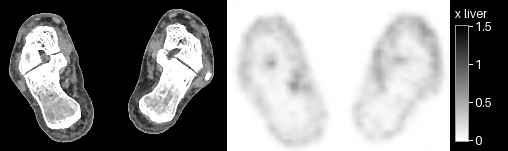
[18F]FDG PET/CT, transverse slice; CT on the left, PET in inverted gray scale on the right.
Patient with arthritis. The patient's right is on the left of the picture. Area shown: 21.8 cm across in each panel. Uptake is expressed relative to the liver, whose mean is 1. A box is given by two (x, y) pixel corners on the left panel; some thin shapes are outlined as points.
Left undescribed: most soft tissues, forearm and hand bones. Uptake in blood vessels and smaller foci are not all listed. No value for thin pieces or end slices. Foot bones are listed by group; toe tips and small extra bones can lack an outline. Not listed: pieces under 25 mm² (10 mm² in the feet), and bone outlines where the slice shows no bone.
Ankle or foot level.
| Structure | Location | Uptake |
|---|---|---|
| left fibula | (205, 70)-(210, 79) | - |
| left tarsal bones | (140, 23)-(202, 122) | mean uptake 0.1 times the liver's |
| right tarsal bones | (19, 26)-(79, 128) | mean uptake 0.1 times the liver's |